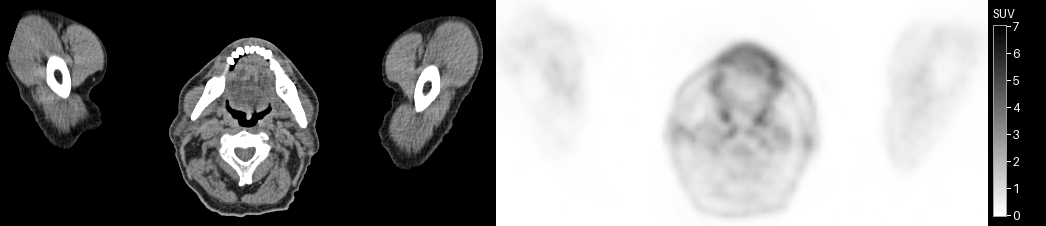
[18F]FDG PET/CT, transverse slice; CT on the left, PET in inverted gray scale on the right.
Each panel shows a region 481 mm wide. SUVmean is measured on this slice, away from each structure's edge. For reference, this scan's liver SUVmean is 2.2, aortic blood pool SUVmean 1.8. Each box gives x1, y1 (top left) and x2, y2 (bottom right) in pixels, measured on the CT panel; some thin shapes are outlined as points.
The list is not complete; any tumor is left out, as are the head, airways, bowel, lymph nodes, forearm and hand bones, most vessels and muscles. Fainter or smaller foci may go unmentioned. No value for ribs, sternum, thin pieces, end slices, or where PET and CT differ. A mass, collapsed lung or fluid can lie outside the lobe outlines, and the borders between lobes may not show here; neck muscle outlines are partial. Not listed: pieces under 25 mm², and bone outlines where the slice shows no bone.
Level of the upper cervical spine.
Left humerus x1=414 y1=65 x2=439 y2=111: SUVmean 0.9. The right humerus is at x1=47 y1=55 x2=70 y2=97, SUVmean 1.0. Cervical vertebra, x1=220 y1=132 x2=269 y2=184, SUVmean 1.3.
An area of increased uptake lies at the level of the upper neck, over 4 cm in front of the spine, covering x1=222 y1=46 x2=286 y2=88; peak SUV 4.5 in this picture. There is a focus of increased uptake at the level of the upper neck, left of the midline, in front of the spine (peak SUV 4.2 in this picture), at x1=259 y1=109 x2=270 y2=124. There is a focus of increased uptake at the level of the upper neck, over 4 cm in front of the spine (peak SUV 3.3 in this picture), at x1=217 y1=77 x2=224 y2=91.